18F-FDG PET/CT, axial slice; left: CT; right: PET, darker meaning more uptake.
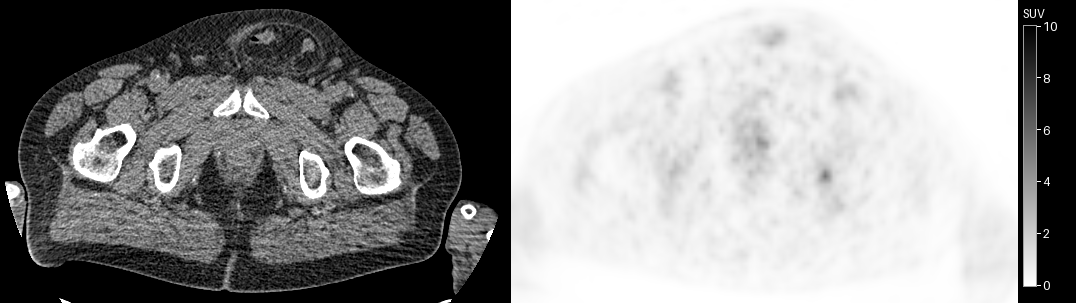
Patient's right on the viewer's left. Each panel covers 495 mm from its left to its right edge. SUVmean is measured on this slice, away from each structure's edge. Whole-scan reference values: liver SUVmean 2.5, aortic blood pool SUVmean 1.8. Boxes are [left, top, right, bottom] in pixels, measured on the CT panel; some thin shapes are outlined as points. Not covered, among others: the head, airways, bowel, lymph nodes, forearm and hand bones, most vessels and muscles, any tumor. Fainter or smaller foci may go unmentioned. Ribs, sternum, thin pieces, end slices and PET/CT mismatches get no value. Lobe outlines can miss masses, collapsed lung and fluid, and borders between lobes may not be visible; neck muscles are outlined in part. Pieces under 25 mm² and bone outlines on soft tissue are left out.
Pelvic level.
| Structure | Location | Uptake |
|---|---|---|
| left gluteus maximus | [254, 200, 411, 262] | SUVmean about 0.5 |
| right gluteus maximus | [60, 186, 219, 259] | SUVmean about 0.6 |
| left iliopsoas | [345, 103, 376, 134] | SUVmean about 0.6 |
| right iliopsoas | [107, 89, 145, 117] | SUVmean about 0.7 |
| left ischium | [299, 151, 329, 198] | SUVmean about 2.3 |
| left pubic bone | [244, 90, 268, 118] | SUVmean about 0.9 |
| right ischium | [149, 145, 180, 192] | SUVmean about 1.7 |
| right pubic bone | [213, 90, 240, 116] | SUVmean about 1.4 |
| left femur | [344, 136, 400, 194] | SUVmean about 0.6 |
| right femur | [73, 123, 136, 181] | SUVmean about 0.5 |